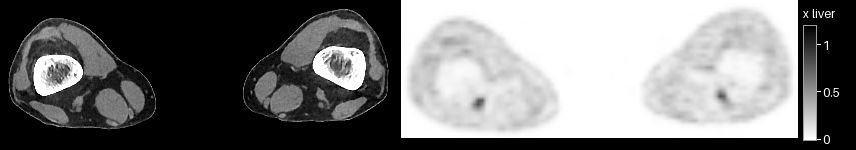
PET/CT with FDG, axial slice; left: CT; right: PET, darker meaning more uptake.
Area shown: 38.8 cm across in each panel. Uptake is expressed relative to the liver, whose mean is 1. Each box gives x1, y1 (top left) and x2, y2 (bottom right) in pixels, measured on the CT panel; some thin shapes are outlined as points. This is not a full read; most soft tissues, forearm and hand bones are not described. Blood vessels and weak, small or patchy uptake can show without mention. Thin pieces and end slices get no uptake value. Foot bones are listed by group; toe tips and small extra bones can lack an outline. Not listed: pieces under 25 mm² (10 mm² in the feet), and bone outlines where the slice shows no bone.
Thighs.
| Structure | Location | Uptake |
|---|---|---|
| left femur | x1=312 y1=45 x2=365 y2=88 | about 0.1 x liver |
| right femur | x1=33 y1=54 x2=82 y2=95 | about 0.1 x liver |